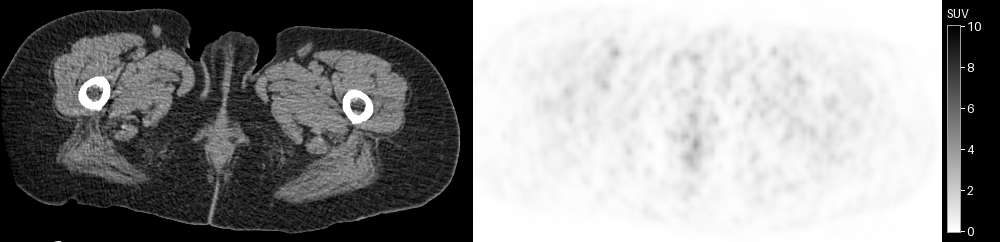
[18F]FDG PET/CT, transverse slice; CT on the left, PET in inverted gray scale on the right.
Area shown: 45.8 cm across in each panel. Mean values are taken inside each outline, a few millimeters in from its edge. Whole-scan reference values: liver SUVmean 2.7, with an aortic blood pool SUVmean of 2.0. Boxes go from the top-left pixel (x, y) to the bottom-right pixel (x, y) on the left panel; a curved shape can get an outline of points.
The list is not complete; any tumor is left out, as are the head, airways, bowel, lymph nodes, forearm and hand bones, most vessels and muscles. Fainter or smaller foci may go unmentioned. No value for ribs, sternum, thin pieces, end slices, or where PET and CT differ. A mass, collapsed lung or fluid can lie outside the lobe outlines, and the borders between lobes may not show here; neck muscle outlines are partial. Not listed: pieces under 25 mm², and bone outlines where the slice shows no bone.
Level of the upper thighs, below the pelvic bones.
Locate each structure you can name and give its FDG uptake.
[{"structure": "left gluteus maximus", "location": "(289, 137) to (371, 196)", "uptake": "SUVmean 0.7"}, {"structure": "right gluteus maximus", "location": "(71, 131) to (133, 177)", "uptake": "SUVmean 0.6"}, {"structure": "left femur", "location": "(343, 90) to (372, 123)", "uptake": "SUVmean 1.0"}, {"structure": "right femur", "location": "(78, 76) to (109, 110)", "uptake": "SUVmean 1.1"}]